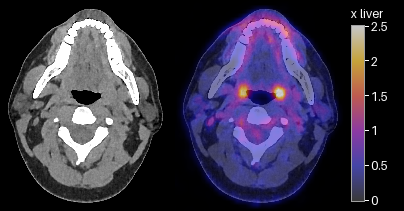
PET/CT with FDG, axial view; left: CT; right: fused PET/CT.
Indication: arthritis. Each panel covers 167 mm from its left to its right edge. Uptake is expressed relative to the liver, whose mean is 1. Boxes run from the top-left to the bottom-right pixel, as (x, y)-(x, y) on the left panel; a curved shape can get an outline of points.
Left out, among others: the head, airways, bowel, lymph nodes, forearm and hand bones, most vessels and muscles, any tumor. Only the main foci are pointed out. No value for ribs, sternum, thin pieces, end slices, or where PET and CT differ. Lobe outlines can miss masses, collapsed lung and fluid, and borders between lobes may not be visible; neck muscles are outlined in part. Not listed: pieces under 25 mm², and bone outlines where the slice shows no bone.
Level of the upper cervical spine.
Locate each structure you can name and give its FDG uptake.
Anatomy and uptake:
Cervical vertebra: (75, 107)-(92, 124) and outline (98, 128) (108, 131) (108, 135) (89, 151) (85, 161) (76, 166) (75, 153) (58, 134) (66, 130) (76, 143) (83, 145) (95, 136)
There is a focus of increased uptake at the level of the upper neck, left of the midline, in front of the spine (peak above 2.5 times the liver's mean, the top of the scale), at (97, 85)-(110, 99). Focal uptake at the level of the upper neck, right of the midline, in front of the spine, at (63, 85)-(73, 98): peak uptake 2.3 times the liver's mean.